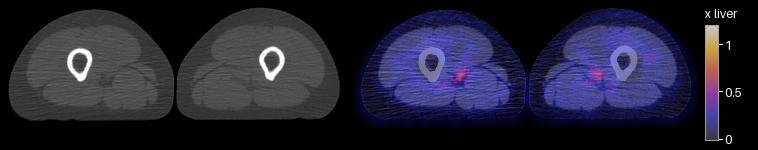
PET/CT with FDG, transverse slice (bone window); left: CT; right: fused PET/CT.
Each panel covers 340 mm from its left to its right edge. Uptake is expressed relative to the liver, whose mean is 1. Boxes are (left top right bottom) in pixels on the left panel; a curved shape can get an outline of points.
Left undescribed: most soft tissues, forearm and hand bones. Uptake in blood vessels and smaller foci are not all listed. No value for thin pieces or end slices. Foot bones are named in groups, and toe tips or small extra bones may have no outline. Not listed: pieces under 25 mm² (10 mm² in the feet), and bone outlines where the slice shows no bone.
Thigh level.
| Structure | Location | Uptake |
|---|---|---|
| left femur | (258 45 285 81) | about 0.1 x liver |
| right femur | (66 46 92 82) | about 0.1 x liver |